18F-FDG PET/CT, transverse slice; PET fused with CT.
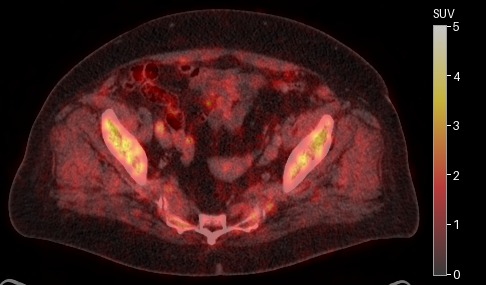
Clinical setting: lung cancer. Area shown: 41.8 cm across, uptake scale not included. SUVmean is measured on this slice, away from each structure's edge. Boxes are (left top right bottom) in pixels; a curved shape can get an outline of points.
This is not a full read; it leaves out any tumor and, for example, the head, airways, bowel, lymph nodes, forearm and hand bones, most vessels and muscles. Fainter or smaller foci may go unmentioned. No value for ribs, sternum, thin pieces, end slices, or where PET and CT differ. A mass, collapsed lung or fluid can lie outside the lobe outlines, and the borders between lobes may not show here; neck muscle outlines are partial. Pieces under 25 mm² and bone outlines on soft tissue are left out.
Pelvic level.
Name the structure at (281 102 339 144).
Left iliopsoas muscle, mean SUV 1.2.
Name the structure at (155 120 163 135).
Right external iliac artery.
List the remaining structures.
Right gluteus minimus: outline 83,113 91,114 98,133 122,165 122,170 116,170 104,161 93,147 79,124 79,116; mean SUV 0.9
Left gluteus medius: (310 123 379 198); mean SUV 1.0
Left gluteus minimus: outline 346,119 351,120 356,129 345,149 326,169 312,175 313,168 332,149 338,125; mean SUV 1.1
Left external iliac vein: (264 142 277 159)
Right iliac vein: (160 133 171 147)
Right gluteus medius: (53 125 128 190); mean SUV 1.1
Left iliac bone: (284 115 333 192); mean SUV 2.4
Left external iliac artery: (273 133 280 144)
Left gluteus maximus: (258 199 369 239); mean SUV 0.6
Right gluteus maximus: (56 188 172 238); mean SUV 0.8
Right iliopsoas muscle: (95 97 151 139); mean SUV 1.0
Sacrum: outline 165,202 170,215 194,227 201,215 223,215 226,224 232,227 249,218 254,208 259,210 258,224 250,230 228,230 210,244 196,230 178,232 175,227 168,226; mean SUV 1.5
Right iliac bone: (101 109 146 186); mean SUV 2.7